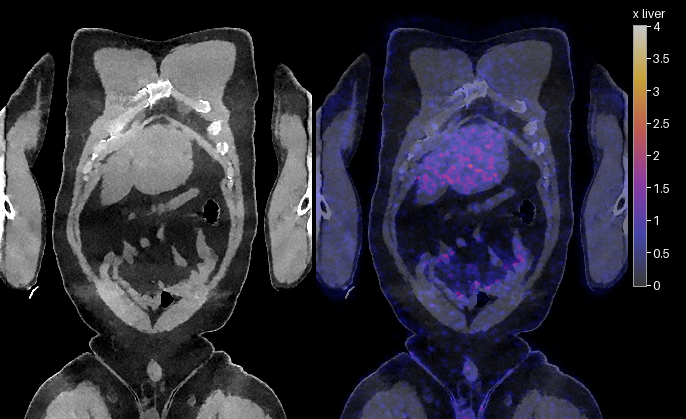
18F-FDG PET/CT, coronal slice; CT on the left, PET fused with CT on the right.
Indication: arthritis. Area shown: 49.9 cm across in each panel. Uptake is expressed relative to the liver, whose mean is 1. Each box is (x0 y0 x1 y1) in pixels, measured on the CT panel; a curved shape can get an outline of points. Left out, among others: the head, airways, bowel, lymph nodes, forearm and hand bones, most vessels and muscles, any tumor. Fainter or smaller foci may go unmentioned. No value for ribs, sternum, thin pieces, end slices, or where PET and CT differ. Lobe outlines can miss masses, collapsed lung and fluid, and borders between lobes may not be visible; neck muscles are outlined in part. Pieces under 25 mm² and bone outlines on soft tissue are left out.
The plane lies in the front part of the trunk.
The liver is at (101 123 193 204), mean uptake on this slice 0.9 times the whole liver's mean. The sternum is at (148 80 170 105). The left ribs are at (211 121 219 134) and (224 143 227 150).